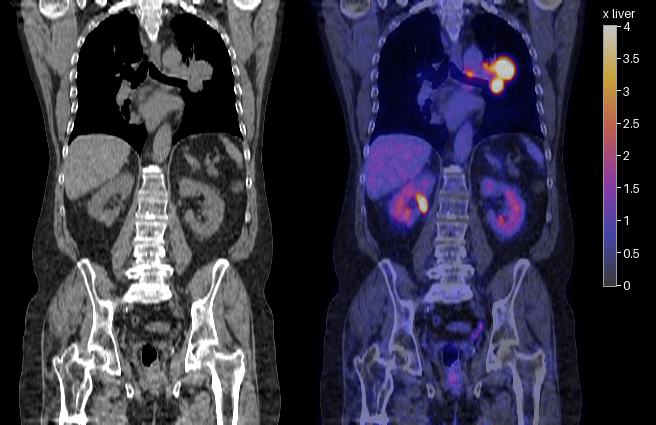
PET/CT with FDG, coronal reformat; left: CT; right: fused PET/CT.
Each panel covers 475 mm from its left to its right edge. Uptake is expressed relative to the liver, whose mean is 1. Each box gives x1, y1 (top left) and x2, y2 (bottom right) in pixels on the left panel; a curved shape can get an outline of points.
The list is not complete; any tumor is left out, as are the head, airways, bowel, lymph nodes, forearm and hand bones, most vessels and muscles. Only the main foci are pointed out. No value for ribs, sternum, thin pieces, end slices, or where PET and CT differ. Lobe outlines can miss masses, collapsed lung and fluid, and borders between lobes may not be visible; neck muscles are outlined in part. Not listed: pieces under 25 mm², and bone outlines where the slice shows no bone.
The plane lies in the middle of the trunk.
[{"structure": "left kidney", "location": "x1=179 y1=178 x2=223 y2=236", "uptake": "mean uptake 1.4 times the liver's"}, {"structure": "right kidney", "location": "x1=89 y1=175 x2=131 y2=224", "uptake": "mean uptake 1.5 times the liver's"}, {"structure": "liver", "location": "x1=64 y1=134 x2=129 y2=199", "uptake": "mean uptake on this slice 1.0 times the whole liver's mean"}, {"structure": "left lower lobe", "location": "x1=173 y1=97 x2=241 y2=143", "uptake": "mean uptake 0.3 times the liver's"}, {"structure": "right lower lobe", "location": "outline 122,106 127,106 130,125 142,125 145,128 146,136 140,152 128,140 125,140 124,136 105,133 104,130 77,133 76,136 71,137 69,143 69,137 75,125 85,125 86,122 91,122 92,119 99,119 100,116 107,116 108,112 114,112 115,109 121,109", "uptake": "mean uptake 0.4 times the liver's"}, {"structure": "right middle lobe", "location": "x1=75 y1=94 x2=118 y2=124", "uptake": "mean uptake 0.3 times the liver's"}, {"structure": "left upper lobe", "location": "x1=172 y1=12 x2=235 y2=105", "uptake": "mean uptake 0.2 times the liver's"}, {"structure": "right upper lobe", "location": "x1=77 y1=12 x2=141 y2=105", "uptake": "mean uptake 0.2 times the liver's"}, {"structure": "pancreas", "location": "x1=206 y1=166 x2=217 y2=177"}, {"structure": "spleen", "location": "outline 222,137 227,137 229,143 234,144 236,149 239,150 242,156 240,165 239,162 227,152 and x1=187 y1=156 x2=197 y2=168", "uptake": "mean uptake 0.8 times the liver's"}, {"structure": "left atrium", "location": "x1=140 y1=94 x2=166 y2=118", "uptake": "mean uptake 0.9 times the liver's"}, {"structure": "aorta", "location": "x1=153 y1=125 x2=171 y2=161 and x1=162 y1=50 x2=181 y2=65", "uptake": "mean uptake 0.8 times the liver's"}, {"structure": "portal and splenic vein", "location": "x1=203 y1=156 x2=210 y2=165"}, {"structure": "pulmonary artery", "location": "x1=170 y1=66 x2=188 y2=77 and x1=119 y1=87 x2=134 y2=99"}, {"structure": "left gluteus medius", "location": "x1=223 y1=269 x2=248 y2=346", "uptake": "mean uptake 0.3 times the liver's"}, {"structure": "right gluteus medius", "location": "x1=50 y1=269 x2=82 y2=355", "uptake": "mean uptake 0.4 times the liver's"}, {"structure": "left gluteus minimus", "location": "x1=212 y1=297 x2=231 y2=346", "uptake": "mean uptake 0.3 times the liver's"}, {"structure": "right gluteus minimus", "location": "x1=78 y1=303 x2=92 y2=346", "uptake": "mean uptake 0.4 times the liver's"}, {"structure": "left psoas", "location": "x1=168 y1=203 x2=188 y2=268", "uptake": "mean uptake 0.3 times the liver's"}, {"structure": "left iliacus", "location": "x1=192 y1=272 x2=210 y2=299", "uptake": "mean uptake 0.3 times the liver's"}, {"structure": "right psoas", "location": "x1=112 y1=203 x2=134 y2=271", "uptake": "mean uptake 0.3 times the liver's"}, {"structure": "right iliopsoas", "location": "x1=97 y1=269 x2=109 y2=296"}, {"structure": "left ilium and acetabulum", "location": "outline 218,259 227,259 228,262 212,303 213,327 216,331 218,343 216,346 200,349 198,353 199,368 195,368 194,371 185,371 185,359 192,330 192,303 202,300 211,290 213,269", "uptake": "mean uptake 0.3 times the liver's"}, {"structure": "left inferior pubic (ischiopubic) ramus", "location": "x1=173 y1=381 x2=180 y2=396"}, {"structure": "right ilium and acetabulum", "location": "outline 80,259 88,259 89,265 93,269 95,275 93,286 98,299 109,300 111,303 110,330 118,356 120,374 110,374 109,371 104,371 102,368 102,356 96,355 95,352 89,352 88,341 93,324 93,306 83,275 77,265", "uptake": "mean uptake 0.5 times the liver's"}, {"structure": "right inferior pubic (ischiopubic) ramus and ischium", "location": "x1=125 y1=384 x2=133 y2=396"}, {"structure": "sacrum", "location": "x1=124 y1=284 x2=171 y2=302", "uptake": "mean uptake 0.6 times the liver's"}, {"structure": "left clavicle", "location": "x1=193 y1=0 x2=199 y2=2"}, {"structure": "right clavicle", "location": "x1=96 y1=0 x2=105 y2=5"}, {"structure": "left femur", "location": "x1=196 y1=344 x2=243 y2=424", "uptake": "mean uptake 0.3 times the liver's"}, {"structure": "right femur", "location": "x1=54 y1=344 x2=104 y2=424", "uptake": "mean uptake 0.4 times the liver's"}, {"structure": "left humerus", "location": "x1=233 y1=0 x2=259 y2=8", "uptake": "mean uptake 0.1 times the liver's"}, {"structure": "right humerus", "location": "x1=40 y1=0 x2=68 y2=18", "uptake": "mean uptake 0.2 times the liver's"}, {"structure": "right scapula", "location": "x1=77 y1=0 x2=85 y2=5"}, {"structure": "vertebrae (parts of 9 levels)", "location": "x1=140 y1=0 x2=161 y2=11 and x1=141 y1=12 x2=161 y2=24 and x1=146 y1=25 x2=158 y2=40 and x1=149 y1=166 x2=156 y2=168 and x1=139 y1=175 x2=166 y2=193 and x1=135 y1=197 x2=167 y2=218 and x1=135 y1=222 x2=165 y2=243 and x1=134 y1=244 x2=164 y2=265 and x1=126 y1=266 x2=172 y2=283", "uptake": "mean uptake 0.5 times the liver's"}, {"structure": "right ribs", "location": "x1=109 y1=0 x2=138 y2=11 and x1=136 y1=9 x2=139 y2=15 and x1=89 y1=22 x2=97 y2=30 and x1=78 y1=37 x2=83 y2=46 and x1=72 y1=53 x2=77 y2=65 and x1=70 y1=72 x2=76 y2=80 and x1=70 y1=87 x2=76 y2=96 and x1=72 y1=103 x2=77 y2=111 and x1=67 y1=122 x2=72 y2=133 and x1=62 y1=147 x2=67 y2=155 and x1=59 y1=175 x2=63 y2=183 and x1=60 y1=206 x2=63 y2=215"}, {"structure": "left ribs", "location": "x1=161 y1=0 x2=172 y2=2 and x1=181 y1=3 x2=195 y2=11 and x1=160 y1=9 x2=165 y2=15 and x1=207 y1=22 x2=217 y2=27 and x1=222 y1=34 x2=228 y2=43 and x1=228 y1=50 x2=235 y2=58 and x1=233 y1=66 x2=238 y2=74 and x1=234 y1=84 x2=240 y2=93 and x1=236 y1=103 x2=242 y2=115 and x1=240 y1=125 x2=245 y2=133 and x1=244 y1=150 x2=249 y2=158 and x1=247 y1=178 x2=251 y2=186 and x1=246 y1=212 x2=249 y2=221"}]
Increased uptake in or close to the left kidney lies at x1=198 y1=216 x2=202 y2=221 and x1=214 y1=206 x2=216 y2=208; brightest of these: peak uptake 2.5 times the liver's mean. On PET there is increased uptake at x1=97 y1=200 x2=100 y2=205, x1=104 y1=209 x2=107 y2=215 and x1=114 y1=194 x2=126 y2=211, in or next to the right kidney (highest among them: peak above 4 times the liver's mean, the top of the scale).
Increased uptake in the left lung field, in or next to the left upper lobe covers x1=181 y1=56 x2=216 y2=96 (peak above 4 times the liver's mean, the top of the scale). There is a focus of increased uptake in the chest, left of the midline, next to the pulmonary artery (peak uptake 3.2 times the liver's mean), at x1=163 y1=69 x2=172 y2=80.